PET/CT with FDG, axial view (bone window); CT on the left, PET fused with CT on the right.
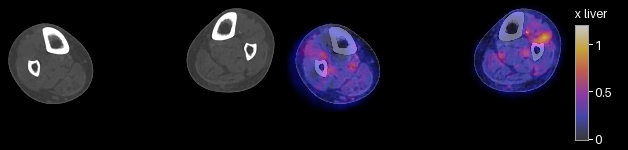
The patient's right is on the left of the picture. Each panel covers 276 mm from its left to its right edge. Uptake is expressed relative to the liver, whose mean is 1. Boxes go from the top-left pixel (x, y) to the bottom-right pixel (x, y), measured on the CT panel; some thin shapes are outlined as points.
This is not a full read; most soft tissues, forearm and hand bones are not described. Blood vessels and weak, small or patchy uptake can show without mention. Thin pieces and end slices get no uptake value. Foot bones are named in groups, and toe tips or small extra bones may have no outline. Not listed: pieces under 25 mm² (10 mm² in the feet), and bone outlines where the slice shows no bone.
The slice passes through the lower legs.
Left fibula: (244, 42) to (257, 60). The right fibula is at (26, 59) to (39, 76). Left tibia (211, 10) to (237, 41): about 0.1 x liver. The right tibia is at (42, 25) to (68, 55), about 0.2 x liver.